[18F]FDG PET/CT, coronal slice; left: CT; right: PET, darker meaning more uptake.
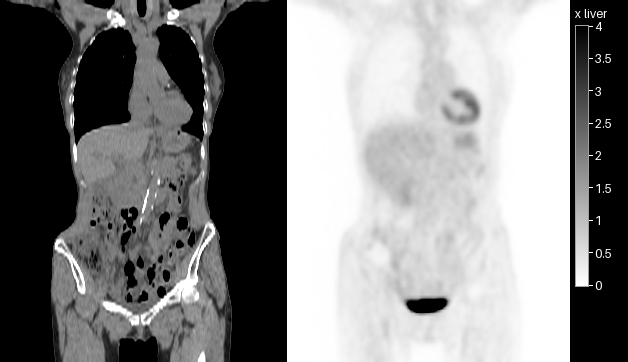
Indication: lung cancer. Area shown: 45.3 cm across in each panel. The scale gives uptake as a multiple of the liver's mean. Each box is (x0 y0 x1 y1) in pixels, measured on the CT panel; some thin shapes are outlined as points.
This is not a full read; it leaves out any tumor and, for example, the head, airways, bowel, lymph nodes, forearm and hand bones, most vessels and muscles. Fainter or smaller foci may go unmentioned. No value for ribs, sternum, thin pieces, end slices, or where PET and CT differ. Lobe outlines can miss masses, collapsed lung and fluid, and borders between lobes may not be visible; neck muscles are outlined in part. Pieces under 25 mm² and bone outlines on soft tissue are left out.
The plane lies in the middle of the trunk.
Structures:
Bladder: (127 303 155 311); peak above the display maximum of 4 x liver
Liver: (78 125 154 186) and (159 128 164 130); mean uptake on this slice 1.0 times the whole liver's mean
Lower lobe of the left lung: (182 115 202 139)
Lower lobe of the right lung: (73 87 130 143); about 0.3 x liver
Middle lobe of the right lung: (75 72 131 108); about 0.2 x liver
Upper lobe of the left lung: (156 25 204 118); about 0.2 x liver
Upper lobe of the right lung: (79 28 135 74); about 0.2 x liver
Pancreas: (163 156 175 168) and (131 169 138 174)
Left lobe of the thyroid: (145 0 152 21)
Right lobe of the thyroid: (130 0 137 18)
Heart muscle: outline 167,90 177,90 177,93 191,106 191,118 185,124 162,124 161,121 157,121 155,118 154,106 158,114 166,122 182,122 188,114 188,109 177,96 166,96; up to 2.5 x liver
Right atrium: (127 84 152 121); about 0.7 x liver
Left ventricle: (154 94 187 121); about 1.1 x liver
Aorta: (137 37 158 99) and (142 159 158 217); about 0.7 x liver
Left iliac artery: (172 271 175 277)
Right external iliac artery: (99 278 101 283)
Left external iliac or femoral vein: (170 275 175 286)
Right external iliac or femoral vein: (101 284 105 299)
IVC: (129 119 142 127)
Pulmonary artery: (153 62 168 83); about 0.7 x liver
Left gluteus medius: (207 237 222 289); about 0.3 x liver
Right gluteus medius: (52 262 64 302); about 0.3 x liver
Left gluteus minimus: (200 250 211 289)
Right gluteus minimus: (61 256 73 292); about 0.4 x liver
Left iliopsoas muscle: outline 198,240 199,246 196,247 188,262 184,277 182,280 176,280 176,265 182,261 184,256 191,252 and (185 306 199 320); about 0.3 x liver
Right iliopsoas muscle: (78 262 98 320); about 0.4 x liver
Left iliac bone, acetabulum and pubis: outline 208,222 213,225 214,233 207,240 200,253 196,268 196,283 185,283 179,302 168,302 167,305 163,305 162,308 155,312 153,317 150,318 149,324 142,324 141,315 143,312 148,312 157,303 160,303 164,296 174,289 176,284 186,280 190,262 200,246 203,231; about 0.4 x liver
Right iliac bone: outline 59,237 65,243 66,249 71,253 81,271 85,287 84,292 79,292 72,274 72,265 67,256 55,249 56,240; about 0.5 x liver
Right pubis: outline 104,303 115,303 116,306 127,309 132,315 137,315 138,324 131,324 129,318 125,317 124,314 120,314 119,311 110,311 109,308 105,308
Left clavicle: (168 9 177 21)
Right clavicle: (107 12 124 24)
Left femur: (182 284 198 302) and (198 350 204 361)
Right ribs: (109 25 115 27) and (91 37 94 43) and (78 56 81 61) and (73 69 77 74) and (71 81 74 86) and (69 97 72 102) and (71 115 73 127) and (74 147 76 161)
Left ribs: (191 37 194 43) and (199 56 202 61) and (203 72 205 77) and (205 84 207 89) and (203 100 207 111) and (203 122 206 133) and (201 147 203 158) and (197 172 203 180)
Increased uptake in or close to the bladder lies at (118 296 161 314); peak above the display maximum of 4 x liver.